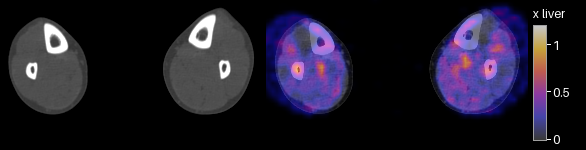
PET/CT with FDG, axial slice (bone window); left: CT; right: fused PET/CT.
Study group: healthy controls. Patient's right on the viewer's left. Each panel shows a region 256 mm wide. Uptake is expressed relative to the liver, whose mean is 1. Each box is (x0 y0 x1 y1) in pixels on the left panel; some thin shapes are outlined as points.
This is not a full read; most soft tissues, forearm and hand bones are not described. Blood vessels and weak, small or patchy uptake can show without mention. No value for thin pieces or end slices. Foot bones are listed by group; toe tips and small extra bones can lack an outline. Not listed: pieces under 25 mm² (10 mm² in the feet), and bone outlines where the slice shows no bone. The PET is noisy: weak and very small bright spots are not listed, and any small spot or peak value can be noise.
The slice passes through the lower legs.
Left fibula: (218 59 230 79). Right fibula at (25 61 37 79). Left tibia (188 13 216 50): mean uptake 0.3 times the liver's. The right tibia is at (43 22 67 55), mean uptake 0.3 times the liver's.